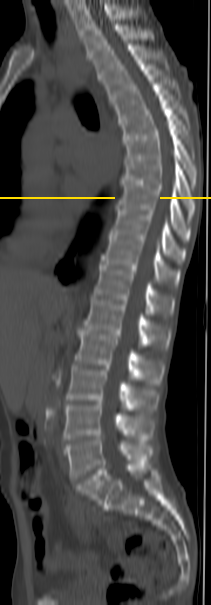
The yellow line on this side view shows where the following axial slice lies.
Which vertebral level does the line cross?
The slice is at T9.
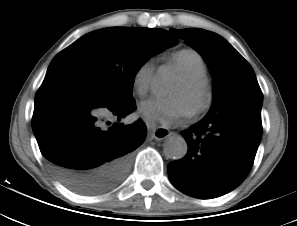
Transverse CT slice, soft-tissue window.
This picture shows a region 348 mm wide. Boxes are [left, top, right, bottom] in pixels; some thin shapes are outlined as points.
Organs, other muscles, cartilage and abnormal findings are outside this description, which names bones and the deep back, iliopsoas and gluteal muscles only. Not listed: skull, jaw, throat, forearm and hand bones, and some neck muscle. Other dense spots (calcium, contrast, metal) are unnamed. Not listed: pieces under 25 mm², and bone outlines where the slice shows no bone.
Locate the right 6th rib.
At [33, 70, 45, 88].
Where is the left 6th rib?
At [257, 76, 267, 94].
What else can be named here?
Right 9th rib: outline 56,184 80,197 106,197 95,202 76,202 64,195 57,188 and [124, 175, 133, 185]
Left 8th rib: [253, 145, 263, 173]
Right 7th rib: [26, 102, 32, 121]
Left 9th rib: outline 163,177 182,194 198,200 215,199 231,192 235,194 221,204 201,205 164,186
Left deep back muscles: [152, 197, 181, 211]
Left 5th rib: [235, 45, 247, 59]
Right deep back muscles: [114, 195, 143, 210]
Right 8th rib: [31, 137, 41, 164]
T9 vertebra: [119, 148, 173, 201]
Part of T8: [145, 198, 150, 207]
Sternum: [146, 16, 161, 26]
Left 7th rib: [261, 110, 268, 131]
Right 5th rib: [59, 40, 68, 49]